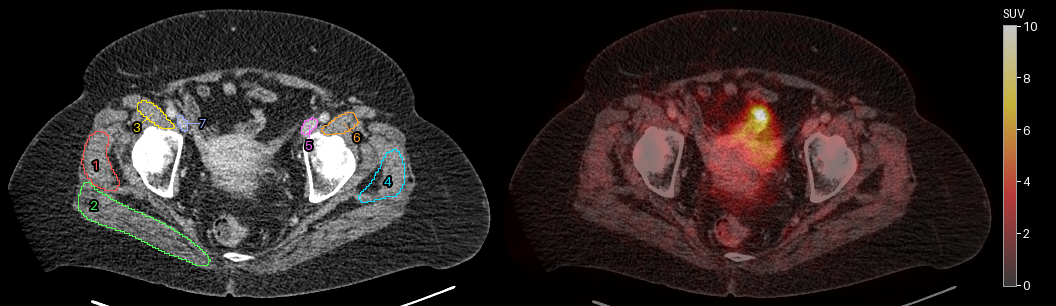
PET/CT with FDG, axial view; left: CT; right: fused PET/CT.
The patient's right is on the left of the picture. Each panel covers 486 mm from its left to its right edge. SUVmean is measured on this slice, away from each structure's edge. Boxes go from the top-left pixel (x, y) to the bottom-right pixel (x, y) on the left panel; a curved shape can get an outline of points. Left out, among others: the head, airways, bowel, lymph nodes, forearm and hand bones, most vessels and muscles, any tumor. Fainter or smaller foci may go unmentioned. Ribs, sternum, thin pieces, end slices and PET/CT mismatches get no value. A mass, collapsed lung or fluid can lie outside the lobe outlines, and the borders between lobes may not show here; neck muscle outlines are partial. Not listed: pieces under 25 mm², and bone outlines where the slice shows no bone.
Pelvis.
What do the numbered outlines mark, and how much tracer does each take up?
1: right gluteus medius, SUVmean about 1.2
2: right gluteus maximus, SUVmean about 0.8
3: right iliopsoas, SUVmean about 1.3
4: left gluteus medius, SUVmean about 1.2
5: left external iliac or femoral vein
6: left iliopsoas, SUVmean about 1.3
7: right external iliac or femoral vein
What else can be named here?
Left external iliac or femoral artery: (320, 112) to (328, 122)
Right external iliac or femoral artery: (166, 108) to (176, 118)
Left gluteus maximus: outline (395, 197) (400, 199) (402, 208) (390, 224) (341, 242) (296, 267) (285, 270) (261, 267) (261, 262) (281, 246) (300, 239) (324, 223); SUVmean about 0.8
Left gluteus minimus: outline (371, 142) (377, 145) (376, 162) (354, 191) (345, 193) (346, 186) (363, 158) (365, 146); SUVmean about 0.9
Right gluteus minimus: (114, 134) to (142, 185); SUVmean about 1.1
Left ilium and acetabulum: (303, 132) to (354, 202); SUVmean about 0.8
Right ilium and acetabulum: (132, 126) to (182, 196); SUVmean about 0.9
Coccyx or lowest sacrum: (224, 252) to (250, 261)
Left femur: (319, 147) to (346, 171)
Right femur: (141, 143) to (164, 166)
There is also increased uptake at (234, 104) to (274, 160) (peak over SUV 10, where the scale ends).